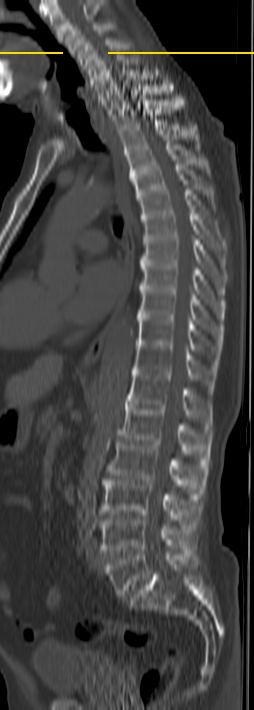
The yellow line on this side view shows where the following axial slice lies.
The line crosses the C4 vertebral body.
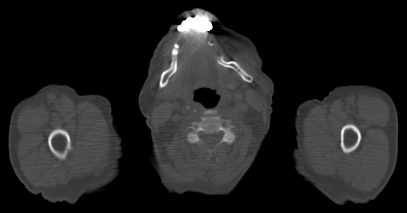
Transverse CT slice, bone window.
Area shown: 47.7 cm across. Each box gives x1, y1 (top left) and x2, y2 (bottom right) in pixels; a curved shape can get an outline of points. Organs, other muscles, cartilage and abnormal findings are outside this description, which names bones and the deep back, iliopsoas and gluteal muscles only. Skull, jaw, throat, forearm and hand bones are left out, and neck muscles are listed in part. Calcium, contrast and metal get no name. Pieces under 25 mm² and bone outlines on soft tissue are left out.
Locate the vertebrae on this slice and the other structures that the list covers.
Anatomy:
Part of C3: x1=205 y1=110 x2=214 y2=113
C4 vertebra: x1=189 y1=117 x2=234 y2=143
Part of C5: x1=187 y1=134 x2=199 y2=143
Left humerus: x1=340 y1=123 x2=360 y2=153
Right humerus: x1=48 y1=128 x2=71 y2=159
Right deep back muscles (part): x1=189 y1=164 x2=195 y2=168